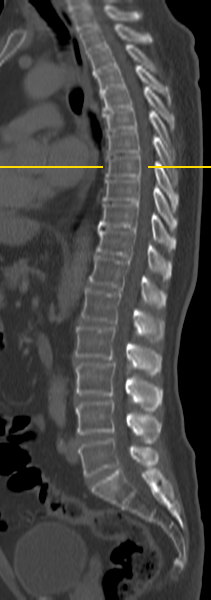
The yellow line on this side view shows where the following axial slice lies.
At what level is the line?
The line crosses the T8 vertebral body.
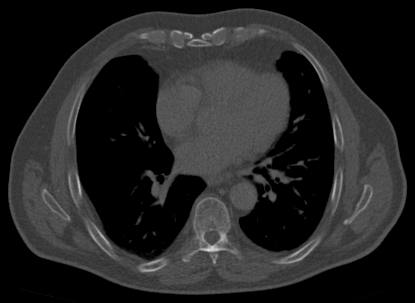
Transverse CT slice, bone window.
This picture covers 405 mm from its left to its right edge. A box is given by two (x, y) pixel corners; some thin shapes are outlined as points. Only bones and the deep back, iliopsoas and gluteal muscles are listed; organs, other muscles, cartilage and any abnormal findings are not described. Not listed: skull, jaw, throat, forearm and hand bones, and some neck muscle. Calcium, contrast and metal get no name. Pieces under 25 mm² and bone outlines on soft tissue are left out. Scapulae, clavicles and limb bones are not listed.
Labeled structures:
Part of T7: (210, 254)-(216, 262)
T8: (181, 197)-(241, 260)
Left rib 5: (294, 44)-(327, 87)
Left rib 6: (333, 115)-(343, 150)
Left rib 7: (331, 169)-(341, 216)
Left rib 8: outline (319, 237) (317, 244) (301, 259) (286, 264) (273, 262) (297, 252) (310, 241)
Right rib 5: outline (82, 88) (83, 94) (76, 112) (72, 142) (68, 145) (68, 120) (77, 94)
Right rib 6: (68, 174)-(81, 207)
Right rib 7: outline (88, 221) (109, 241) (116, 257) (110, 256) (93, 239) (88, 230)
Right rib 8: (139, 258)-(168, 271)
Sternum: (185, 33)-(210, 46)
Left paraspinal muscles: (219, 254)-(261, 274)
Right paraspinal muscles: (167, 254)-(209, 276)